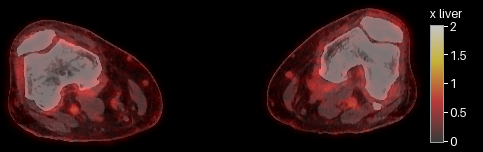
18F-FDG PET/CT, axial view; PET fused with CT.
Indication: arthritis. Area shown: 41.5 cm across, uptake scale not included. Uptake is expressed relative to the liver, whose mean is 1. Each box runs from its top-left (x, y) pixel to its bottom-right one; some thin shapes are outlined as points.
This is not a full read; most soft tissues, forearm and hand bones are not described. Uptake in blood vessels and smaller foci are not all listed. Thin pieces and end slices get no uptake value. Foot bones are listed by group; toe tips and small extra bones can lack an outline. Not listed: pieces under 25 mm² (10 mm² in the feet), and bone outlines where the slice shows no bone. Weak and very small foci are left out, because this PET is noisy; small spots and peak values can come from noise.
At or near the knees.
The left femur is at (320, 27) to (399, 100), mean uptake 0.1 times the liver's. Right femur (24, 38) to (101, 111): mean uptake 0.1 times the liver's. The left patella is at (360, 16) to (402, 41), mean uptake 0.1 times the liver's. Right patella (16, 29) to (55, 55): mean uptake 0.2 times the liver's.